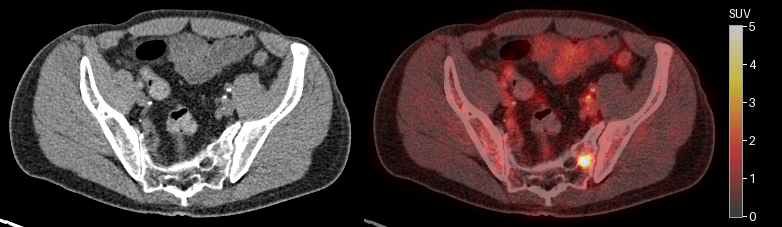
PET/CT with FDG, axial view; CT on the left, PET fused with CT on the right.
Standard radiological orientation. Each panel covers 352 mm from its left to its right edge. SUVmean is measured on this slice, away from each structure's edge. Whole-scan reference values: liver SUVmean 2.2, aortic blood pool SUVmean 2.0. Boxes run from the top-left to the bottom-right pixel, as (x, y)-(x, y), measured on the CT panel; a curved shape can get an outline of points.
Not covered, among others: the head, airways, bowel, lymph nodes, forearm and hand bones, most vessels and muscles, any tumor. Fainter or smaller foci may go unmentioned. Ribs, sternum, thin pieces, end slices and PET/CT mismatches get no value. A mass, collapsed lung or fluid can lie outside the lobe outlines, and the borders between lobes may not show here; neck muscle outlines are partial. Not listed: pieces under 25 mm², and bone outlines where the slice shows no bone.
Pelvis.
[{"structure": "left iliac artery", "location": "(225, 84)-(232, 91)"}, {"structure": "right iliac artery", "location": "(134, 81)-(142, 88)"}, {"structure": "left iliac vein", "location": "(220, 99)-(233, 115)"}, {"structure": "right iliac vein", "location": "(136, 92)-(146, 104)"}, {"structure": "left deep back muscles", "location": "(196, 190)-(215, 203)"}, {"structure": "right deep back muscles", "location": "(157, 192)-(176, 201)"}, {"structure": "left gluteus maximus", "location": "(230, 153)-(309, 198)", "uptake": "SUVmean about 0.5"}, {"structure": "right gluteus maximus", "location": "outline (39, 125) (101, 156) (129, 175) (141, 189) (142, 198) (130, 197) (60, 165) (46, 154) (40, 143)", "uptake": "SUVmean about 0.5"}, {"structure": "left gluteus medius", "location": "outline (314, 73) (321, 73) (329, 87) (329, 115) (323, 134) (306, 146) (257, 161) (260, 149) (280, 125) (292, 119) (307, 104)", "uptake": "SUVmean about 0.7"}, {"structure": "right gluteus medius", "location": "outline (57, 52) (62, 56) (61, 89) (65, 104) (77, 121) (107, 142) (109, 148) (105, 151) (46, 128) (37, 117) (36, 98) (43, 67) (46, 59)", "uptake": "SUVmean about 0.6"}, {"structure": "left gluteus minimus", "location": "outline (308, 79) (310, 94) (306, 104) (292, 118) (279, 126) (279, 122) (296, 106) (302, 97)"}, {"structure": "right gluteus minimus", "location": "(65, 52)-(98, 128)", "uptake": "SUVmean about 0.6"}, {"structure": "left iliopsoas", "location": "(231, 55)-(293, 118)", "uptake": "SUVmean about 0.6"}, {"structure": "right iliopsoas", "location": "(86, 44)-(135, 111)", "uptake": "SUVmean about 0.6"}, {"structure": "left ilium", "location": "outline (294, 43) (308, 48) (303, 64) (302, 94) (296, 105) (271, 127) (245, 173) (232, 182) (235, 138) (244, 123) (270, 115) (283, 102) (294, 76)", "uptake": "SUVmean about 1.1"}, {"structure": "right ilium", "location": "outline (83, 57) (87, 57) (94, 87) (102, 99) (122, 115) (136, 135) (139, 173) (133, 176) (83, 100) (80, 91) (80, 61)", "uptake": "SUVmean about 1.2"}, {"structure": "sacrum", "location": "outline (231, 126) (236, 126) (237, 131) (231, 138) (230, 165) (220, 188) (204, 185) (185, 198) (185, 205) (180, 197) (165, 189) (143, 189) (140, 144) (155, 167) (167, 169) (200, 158)", "uptake": "SUVmean about 0.8 outside the focus"}]
There is a focus of increased uptake in the sacrum (peak over SUV 5, where the scale ends), at (216, 156)-(225, 166).